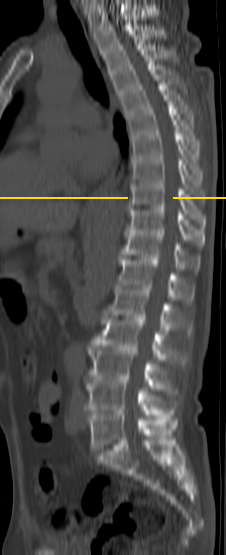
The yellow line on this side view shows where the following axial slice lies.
Level: T9.
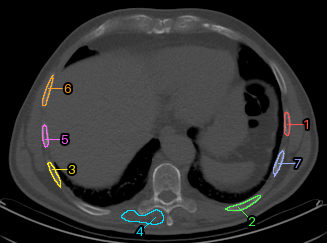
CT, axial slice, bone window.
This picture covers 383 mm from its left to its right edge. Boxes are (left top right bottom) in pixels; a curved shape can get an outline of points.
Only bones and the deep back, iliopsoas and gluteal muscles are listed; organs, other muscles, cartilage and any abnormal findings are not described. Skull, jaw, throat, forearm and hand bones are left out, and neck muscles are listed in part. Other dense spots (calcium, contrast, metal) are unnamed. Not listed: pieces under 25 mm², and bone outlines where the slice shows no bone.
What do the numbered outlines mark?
1: left 7th rib
2: left 9th rib
3: right 8th rib
4: right deep back muscles
5: right 7th rib
6: right 6th rib
7: left 8th rib
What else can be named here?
Part of T8: (167 216 171 225)
T9 vertebra: (138 163 195 214)
Left 6th rib: (271 64 286 93)
Right 9th rib: (77 203 110 215)
Sternum: (149 20 170 33)
Left deep back muscles: (173 208 215 223)